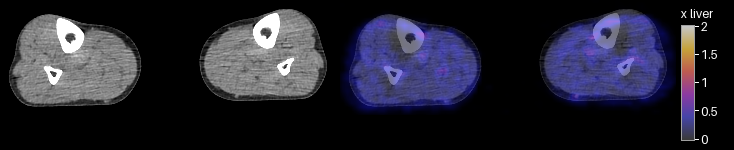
PET/CT with FDG, axial slice; left: CT; right: fused PET/CT.
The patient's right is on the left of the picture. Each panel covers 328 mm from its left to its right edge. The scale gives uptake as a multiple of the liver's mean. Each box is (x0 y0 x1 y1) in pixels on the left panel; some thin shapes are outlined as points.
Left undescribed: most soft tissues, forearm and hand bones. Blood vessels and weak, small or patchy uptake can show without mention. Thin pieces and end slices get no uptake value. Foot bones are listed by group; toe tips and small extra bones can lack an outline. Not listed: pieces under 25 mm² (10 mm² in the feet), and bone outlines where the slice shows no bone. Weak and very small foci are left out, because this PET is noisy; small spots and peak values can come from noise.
Lower legs.
Structures:
Left fibula: (278 58 293 75)
Right fibula: (44 66 61 84)
Left tibia: (253 13 280 49); mean uptake 0.3 times the liver's
Right tibia: (56 18 83 53); mean uptake 0.2 times the liver's